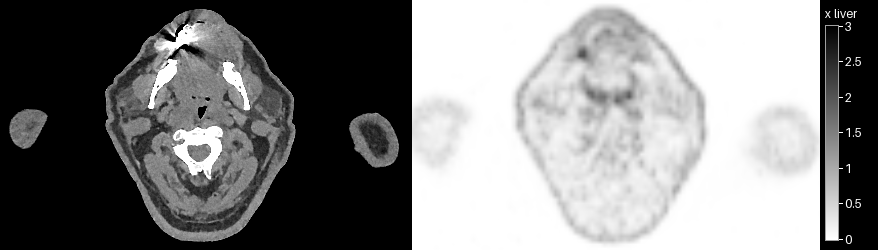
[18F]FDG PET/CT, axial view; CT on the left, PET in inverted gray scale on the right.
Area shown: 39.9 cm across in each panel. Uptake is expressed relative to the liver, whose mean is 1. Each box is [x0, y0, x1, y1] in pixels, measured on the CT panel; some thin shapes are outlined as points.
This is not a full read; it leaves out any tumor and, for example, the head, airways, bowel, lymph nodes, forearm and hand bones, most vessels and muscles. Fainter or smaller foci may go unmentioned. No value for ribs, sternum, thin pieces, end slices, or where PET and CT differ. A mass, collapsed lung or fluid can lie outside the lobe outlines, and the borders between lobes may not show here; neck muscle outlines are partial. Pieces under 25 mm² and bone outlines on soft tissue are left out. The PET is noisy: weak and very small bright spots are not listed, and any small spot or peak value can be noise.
Level of the upper cervical spine.
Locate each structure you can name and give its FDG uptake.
Cervical vertebra: [172, 128, 222, 178]; about 0.5 x liver